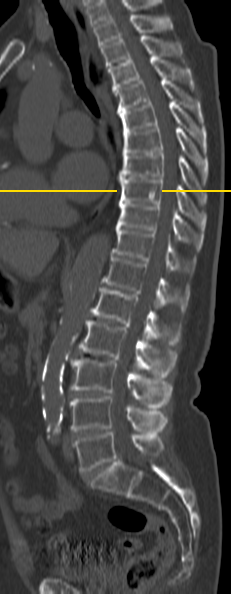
Sagittal CT along the spine; the yellow line, broken over the vertebra, marks the level of the next picture.
The slice is at T9.
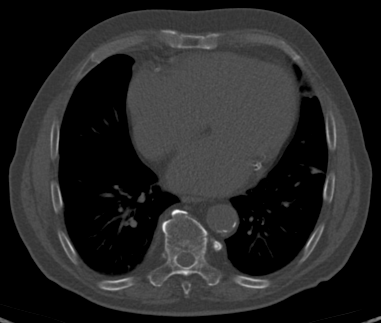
Axial CT, bone window.
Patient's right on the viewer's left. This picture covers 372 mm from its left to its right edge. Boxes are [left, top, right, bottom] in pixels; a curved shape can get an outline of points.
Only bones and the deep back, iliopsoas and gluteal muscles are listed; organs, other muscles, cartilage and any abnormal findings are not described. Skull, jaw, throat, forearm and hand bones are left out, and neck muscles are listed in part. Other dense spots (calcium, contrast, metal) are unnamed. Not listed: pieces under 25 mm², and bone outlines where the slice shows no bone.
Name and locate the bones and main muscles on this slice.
Part of T8: [182, 280, 190, 293]. T9 vertebra: [150, 209, 220, 285]. Left 6th rib at [327, 114, 335, 150]. The left 7th rib is at [324, 174, 333, 202]. Left 8th rib at [299, 226, 323, 263]. Left 9th rib at [233, 275, 267, 288]. Right 5th rib at [79, 63, 86, 76]. Right 6th rib: [51, 123, 58, 159]. Right 7th rib: [51, 183, 61, 213]. Right 8th rib at [59, 232, 76, 263]. The right 9th rib is at [100, 277, 133, 290]. The sternum is at [177, 35, 214, 48]. Left deep back muscles at [193, 280, 243, 299]. The right deep back muscles are at [133, 280, 180, 300].